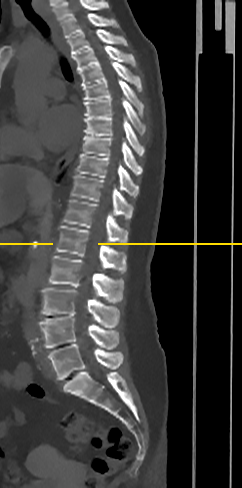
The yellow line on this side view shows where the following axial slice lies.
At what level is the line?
The line crosses the L1 vertebral body.
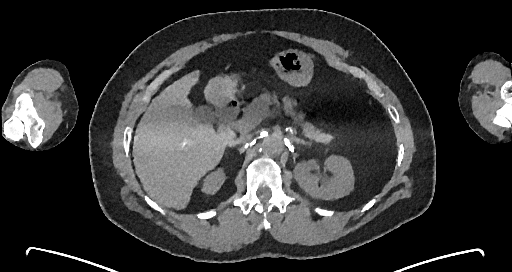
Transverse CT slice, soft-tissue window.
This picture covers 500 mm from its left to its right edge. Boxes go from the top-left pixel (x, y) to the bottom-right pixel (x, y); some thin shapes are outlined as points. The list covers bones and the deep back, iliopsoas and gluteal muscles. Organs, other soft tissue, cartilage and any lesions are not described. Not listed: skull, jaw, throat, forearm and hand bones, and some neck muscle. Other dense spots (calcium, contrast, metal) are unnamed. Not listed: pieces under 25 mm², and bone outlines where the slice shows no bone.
[{"structure": "part of T12", "location": "(264, 221) to (270, 228) and (255, 206) to (262, 212)"}, {"structure": "L1 vertebra", "location": "(234, 158) to (291, 214)"}, {"structure": "left 9th rib", "location": "(388, 106) to (397, 122)"}, {"structure": "left 10th rib", "location": "(398, 144) to (404, 165)"}, {"structure": "left 11th rib", "location": "(361, 200) to (374, 211)"}, {"structure": "left 12th rib", "location": "(315, 209) to (333, 216)"}, {"structure": "right 10th rib", "location": "(124, 127) to (130, 154)"}, {"structure": "right 11th rib", "location": "(144, 197) to (163, 212)"}, {"structure": "right 12th rib", "location": "(197, 210) to (216, 218)"}, {"structure": "left humerus", "location": "(496, 120) to (506, 127)"}, {"structure": "right humerus", "location": "(14, 94) to (43, 145)"}, {"structure": "left deep back muscles", "location": "(272, 204) to (339, 242)"}, {"structure": "right deep back muscles", "location": "(184, 210) to (259, 248)"}, {"structure": "right psoas", "location": "(237, 173) to (242, 189)"}]